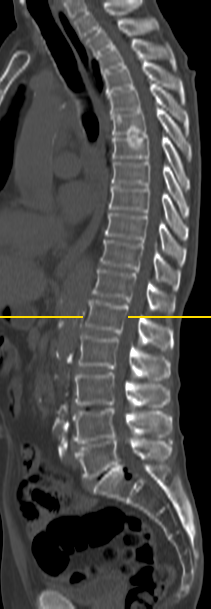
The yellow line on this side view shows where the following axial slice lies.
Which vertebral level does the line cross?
The line runs through the body of L1.
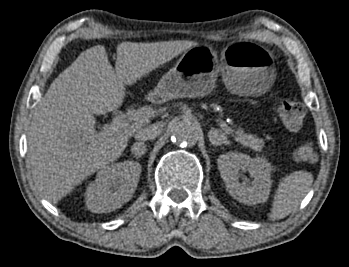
CT, axial slice, soft-tissue window.
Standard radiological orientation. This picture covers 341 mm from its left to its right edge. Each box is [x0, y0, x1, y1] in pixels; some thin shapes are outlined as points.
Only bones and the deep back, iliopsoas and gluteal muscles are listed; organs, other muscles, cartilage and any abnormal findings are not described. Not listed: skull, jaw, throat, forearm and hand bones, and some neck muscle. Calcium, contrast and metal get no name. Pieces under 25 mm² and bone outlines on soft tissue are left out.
| Structure | Location |
|---|---|
| L1 vertebra | [148, 151, 207, 217] |
| left 9th rib | [305, 92, 318, 108] |
| left 10th rib | [320, 129, 325, 148] |
| left 11th rib | [302, 191, 312, 207] |
| left 12th rib | [233, 222, 259, 229] |
| right 9th rib | [28, 85, 39, 105] |
| right 10th rib | [20, 134, 25, 156] |
| right 11th rib | [42, 200, 56, 214] |
| right 12th rib | [102, 220, 123, 228] |
| left deep back muscles | [185, 214, 256, 247] |
| right deep back muscles | [99, 214, 172, 245] |